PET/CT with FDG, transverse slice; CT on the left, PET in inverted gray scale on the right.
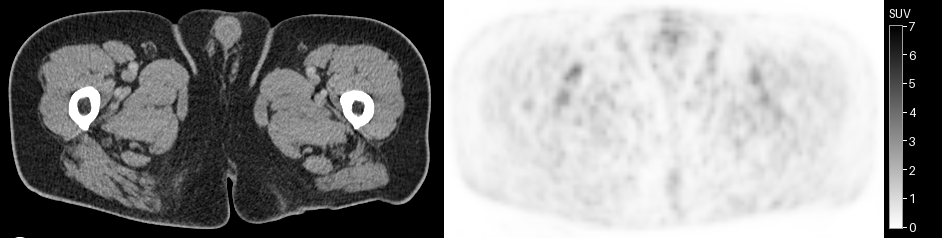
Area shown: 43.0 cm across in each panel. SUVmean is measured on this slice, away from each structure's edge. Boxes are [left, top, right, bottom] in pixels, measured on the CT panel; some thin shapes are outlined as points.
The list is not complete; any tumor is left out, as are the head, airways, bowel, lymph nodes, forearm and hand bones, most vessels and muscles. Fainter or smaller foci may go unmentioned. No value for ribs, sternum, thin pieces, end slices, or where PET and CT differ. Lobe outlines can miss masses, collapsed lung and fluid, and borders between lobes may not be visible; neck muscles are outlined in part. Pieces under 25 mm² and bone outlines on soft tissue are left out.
Level of the upper thighs, below the pelvic bones.
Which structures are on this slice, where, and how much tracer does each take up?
Left gluteus maximus [331, 153, 379, 187]: SUVmean 0.6. The right gluteus maximus is at [70, 142, 151, 203], SUVmean 0.7. Left femur [340, 90, 373, 128]: SUVmean 0.8. The right femur is at [68, 86, 99, 129], SUVmean 0.8.